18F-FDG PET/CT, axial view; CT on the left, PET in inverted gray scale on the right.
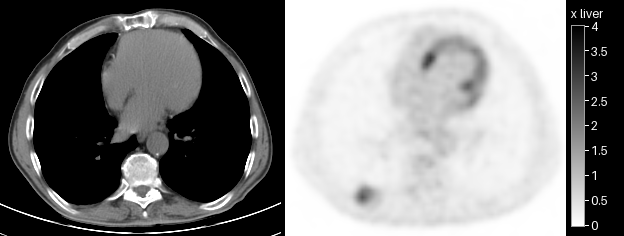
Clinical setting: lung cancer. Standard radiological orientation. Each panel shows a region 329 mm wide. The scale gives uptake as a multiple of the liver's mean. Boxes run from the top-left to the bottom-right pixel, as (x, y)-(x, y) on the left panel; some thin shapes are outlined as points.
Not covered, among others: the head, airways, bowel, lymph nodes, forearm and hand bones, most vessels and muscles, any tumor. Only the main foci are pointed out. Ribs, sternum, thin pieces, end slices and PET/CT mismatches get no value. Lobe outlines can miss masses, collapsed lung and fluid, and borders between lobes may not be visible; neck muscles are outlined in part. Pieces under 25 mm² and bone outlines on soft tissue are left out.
Thoracic level.
[{"structure": "left lower lobe", "location": "(160, 110)-(250, 201)", "uptake": "mean uptake 0.2 times the liver's"}, {"structure": "right lower lobe", "location": "(33, 111)-(136, 204)", "uptake": "mean uptake 0.3 times the liver's"}, {"structure": "right middle lobe", "location": "(35, 33)-(116, 131)", "uptake": "mean uptake 0.2 times the liver's"}, {"structure": "left upper lobe", "location": "(178, 29)-(247, 120)", "uptake": "mean uptake 0.2 times the liver's"}, {"structure": "myocardium", "location": "outline (170, 44) (187, 45) (198, 57) (202, 68) (202, 85) (198, 97) (190, 107) (178, 112) (173, 112) (168, 107) (182, 101) (191, 91) (195, 80) (194, 65) (186, 53) (179, 50) (168, 53) (154, 70) (135, 81) (139, 70) (162, 47)", "uptake": "mean uptake 1.2 times the liver's"}, {"structure": "left atrium", "location": "(122, 90)-(165, 130)", "uptake": "mean uptake 0.8 times the liver's"}, {"structure": "right atrium", "location": "(101, 63)-(132, 110)", "uptake": "mean uptake 0.8 times the liver's"}, {"structure": "left ventricle", "location": "(136, 51)-(194, 106)", "uptake": "mean uptake 1.1 times the liver's"}, {"structure": "right ventricle", "location": "(115, 30)-(186, 79)", "uptake": "mean uptake 1.1 times the liver's"}, {"structure": "aorta", "location": "(146, 132)-(168, 155)", "uptake": "mean uptake 0.9 times the liver's"}, {"structure": "left deep back muscles", "location": "(149, 204)-(189, 218)", "uptake": "mean uptake 0.4 times the liver's"}, {"structure": "right deep back muscles", "location": "(98, 203)-(140, 218)", "uptake": "mean uptake 0.4 times the liver's"}, {"structure": "sternum", "location": "(122, 14)-(151, 29)"}, {"structure": "vertebrae (parts of two levels)", "location": "(123, 154)-(155, 174) and (131, 175)-(155, 185) and (126, 189)-(133, 195) and (148, 189)-(156, 194) and (124, 193)-(161, 207)"}, {"structure": "right ribs", "location": "(31, 80)-(42, 103) and (27, 118)-(32, 139) and (31, 154)-(40, 175) and (110, 179)-(127, 199) and (49, 191)-(76, 213)"}, {"structure": "left ribs", "location": "(240, 76)-(250, 96) and (250, 117)-(257, 137) and (244, 153)-(253, 177) and (157, 180)-(161, 189) and (200, 195)-(229, 209)"}]
A focus of increased uptake lies in the right lung field, in or next to the right lower lobe, at (71, 187)-(88, 203); peak uptake 2.6 times the liver's mean.